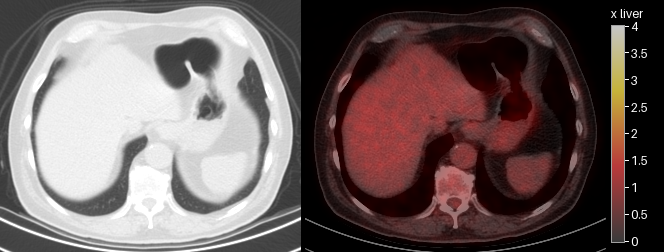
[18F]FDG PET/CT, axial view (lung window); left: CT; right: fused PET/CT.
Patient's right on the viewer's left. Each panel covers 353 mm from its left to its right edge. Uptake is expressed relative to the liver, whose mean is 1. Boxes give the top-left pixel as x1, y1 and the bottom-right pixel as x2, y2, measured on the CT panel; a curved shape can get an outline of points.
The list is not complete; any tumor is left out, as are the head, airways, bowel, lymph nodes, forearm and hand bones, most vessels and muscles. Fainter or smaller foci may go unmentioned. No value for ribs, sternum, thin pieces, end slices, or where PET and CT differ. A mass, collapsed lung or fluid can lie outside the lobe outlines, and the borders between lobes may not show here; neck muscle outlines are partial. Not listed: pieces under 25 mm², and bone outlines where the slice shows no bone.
Lower chest and upper abdomen.
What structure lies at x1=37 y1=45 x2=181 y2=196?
Liver, mean uptake on this slice 1.0 times the whole liver's mean.
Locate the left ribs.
At x1=265 y1=84 x2=273 y2=100 and x1=271 y1=120 x2=276 y2=134 and x1=264 y1=153 x2=271 y2=171 and x1=166 y1=194 x2=185 y2=214 and x1=220 y1=202 x2=246 y2=218.
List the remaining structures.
Right ribs: x1=33 y1=75 x2=45 y2=91 and x1=25 y1=115 x2=30 y2=128 and x1=28 y1=150 x2=34 y2=168 and x1=46 y1=197 x2=66 y2=214 and x1=111 y1=197 x2=132 y2=217
Aorta: x1=145 y1=143 x2=172 y2=167; mean uptake 0.8 times the liver's
Vertebrae (parts of two levels): x1=131 y1=167 x2=166 y2=209 and x1=139 y1=209 x2=160 y2=227
Right lower lobe: outline 49,72 55,72 54,80 40,104 34,125 36,162 44,182 62,197 82,200 107,189 119,174 123,148 131,140 146,136 145,146 132,158 128,167 125,201 108,214 83,215 68,210 49,196 38,179 31,142 32,107 37,90; mean uptake 0.3 times the liver's
Left lower lobe: outline 241,95 264,98 269,111 268,144 258,182 247,196 219,210 207,214 186,210 175,201 170,183 174,156 178,173 186,187 196,197 209,202 222,202 231,197 254,174 259,156 259,125; mean uptake 0.2 times the liver's
Left deep back muscles: x1=154 y1=214 x2=201 y2=231; mean uptake 0.3 times the liver's
Right deep back muscles: x1=103 y1=215 x2=145 y2=232; mean uptake 0.3 times the liver's
Right middle lobe: x1=49 y1=57 x2=66 y2=71
Inferior vena cava: x1=119 y1=118 x2=134 y2=132
Left upper lobe: x1=237 y1=58 x2=265 y2=97
Stomach: x1=152 y1=37 x2=228 y2=151; mean uptake 0.4 times the liver's
Spleen: x1=201 y1=152 x2=246 y2=192; mean uptake 0.6 times the liver's